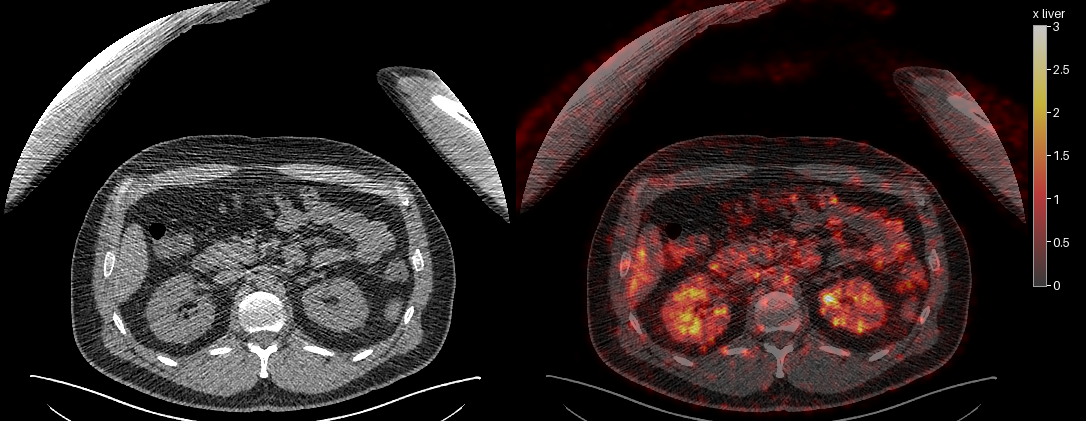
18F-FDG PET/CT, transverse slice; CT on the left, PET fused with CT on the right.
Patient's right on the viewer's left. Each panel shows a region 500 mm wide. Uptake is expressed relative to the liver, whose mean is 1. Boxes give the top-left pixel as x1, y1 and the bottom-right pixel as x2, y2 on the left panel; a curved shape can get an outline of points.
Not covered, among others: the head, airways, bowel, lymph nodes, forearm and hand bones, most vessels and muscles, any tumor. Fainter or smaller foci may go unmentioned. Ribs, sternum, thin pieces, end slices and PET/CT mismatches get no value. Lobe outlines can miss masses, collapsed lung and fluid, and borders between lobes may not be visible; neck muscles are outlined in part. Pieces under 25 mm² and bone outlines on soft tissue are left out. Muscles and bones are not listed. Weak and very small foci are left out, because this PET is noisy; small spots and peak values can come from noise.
The slice passes through the abdomen.
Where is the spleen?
At x1=382 y1=294 x2=404 y2=325.
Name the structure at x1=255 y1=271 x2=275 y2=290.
Aorta, mean uptake 0.9 times the liver's.
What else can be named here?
Liver: x1=112 y1=222 x2=149 y2=305; here 0.8 times the whole liver's mean
Right kidney: x1=147 y1=274 x2=214 y2=342; mean uptake 1.3 times the liver's
Left kidney: x1=302 y1=279 x2=367 y2=332; mean uptake 1.2 times the liver's
Pancreas: x1=210 y1=240 x2=254 y2=267; mean uptake 0.6 times the liver's
Inferior vena cava: x1=216 y1=270 x2=241 y2=282
On PET there is increased uptake at x1=308 y1=294 x2=319 y2=303, in or next to the left kidney (peak above 3 times the liver's mean, the top of the scale). Increased uptake in or close to the right kidney lies at x1=175 y1=319 x2=181 y2=332; peak uptake 2.4 times the liver's mean.